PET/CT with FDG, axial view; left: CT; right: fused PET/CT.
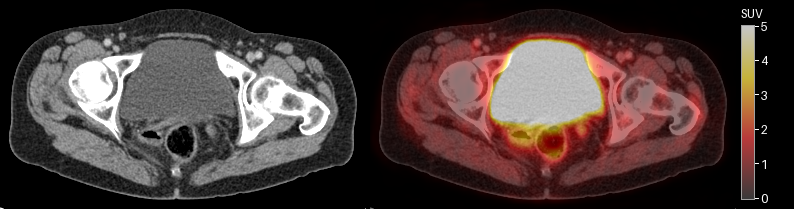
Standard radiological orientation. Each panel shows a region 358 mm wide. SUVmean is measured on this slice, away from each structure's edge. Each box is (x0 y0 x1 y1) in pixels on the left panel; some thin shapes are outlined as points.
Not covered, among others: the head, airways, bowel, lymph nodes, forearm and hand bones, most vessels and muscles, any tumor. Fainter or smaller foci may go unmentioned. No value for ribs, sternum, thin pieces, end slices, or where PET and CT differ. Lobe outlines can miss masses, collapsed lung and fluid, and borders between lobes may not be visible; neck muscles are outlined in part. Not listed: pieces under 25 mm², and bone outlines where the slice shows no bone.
Pelvis.
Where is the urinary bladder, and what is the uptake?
At (122 40 233 120); peak above SUV 5, the top of the scale.
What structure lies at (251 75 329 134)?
Left femur, SUVmean 0.7.
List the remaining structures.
Right gluteus medius: (28 74 53 116); SUVmean 1.1
Right gluteus minimus: (48 90 66 107)
Right gluteus maximus: outline 44,120 106,140 146,165 152,171 152,183 139,183 65,152 48,135; SUVmean 0.8
Left iliopsoas: (265 56 298 84); SUVmean 0.9
Left femoral vein: (245 53 255 61)
Right iliopsoas: (74 40 104 56); SUVmean 0.9
Left acetabulum, superior pubic ramus and ischium: outline 214,51 220,51 253,71 255,75 246,87 247,101 269,111 272,116 257,135 244,143 239,143 244,127 238,98 239,80 219,69; SUVmean 1.3
Right hip bone around the acetabulum: outline 139,53 143,53 140,63 124,76 121,84 113,117 118,130 113,133 98,119 88,115 81,102 101,99 107,95 111,82 114,84 116,76 113,71 102,66 105,57; SUVmean 1.2
Left femoral artery: (256 51 261 58)
Right femoral vein: (113 45 120 52)
Left gluteus maximus: (194 137 318 183); SUVmean 0.7
Right femoral artery: (104 39 110 46)
Right femur: (68 61 112 103); SUVmean 0.6